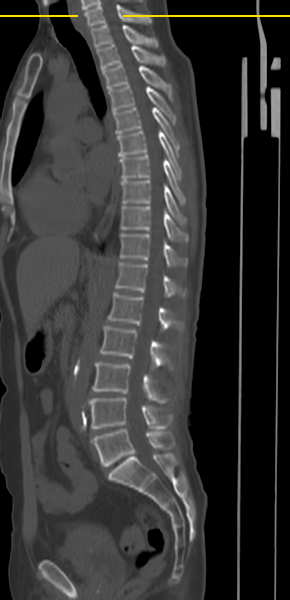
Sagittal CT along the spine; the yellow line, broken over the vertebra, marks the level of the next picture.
Level: T1.
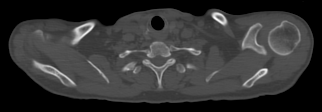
Axial CT, bone window.
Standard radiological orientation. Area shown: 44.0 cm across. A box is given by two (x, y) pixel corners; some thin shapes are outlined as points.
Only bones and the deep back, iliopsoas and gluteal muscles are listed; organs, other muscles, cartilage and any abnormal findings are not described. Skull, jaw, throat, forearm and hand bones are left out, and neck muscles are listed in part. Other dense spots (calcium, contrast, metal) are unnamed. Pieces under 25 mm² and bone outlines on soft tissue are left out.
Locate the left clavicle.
At (211, 11)-(227, 26).
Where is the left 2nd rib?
At (186, 64)-(196, 68).
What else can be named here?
Left scapula: (242, 23)-(267, 55) and (242, 68)-(268, 87) and (208, 73)-(213, 80)
Left humerus: (267, 20)-(300, 56)
T1 vertebra: (147, 42)-(170, 57) and outline (171, 58) (175, 60) (174, 63) (162, 72) (160, 88) (156, 72) (143, 64) (142, 60) (146, 59) (154, 66) (160, 67)
Right 1st rib: (119, 50)-(132, 57)
Left 1st rib: (185, 48)-(201, 55) and (172, 46)-(179, 50)
Part of T2: (176, 64)-(184, 72) and (134, 66)-(140, 72)
Right scapula: outline (36, 30) (42, 32) (45, 44) (33, 51) (33, 57) (40, 63) (51, 65) (62, 72) (74, 82) (75, 86) (64, 84) (54, 75) (41, 70) (32, 63) (28, 54) (28, 41) and (92, 64)-(106, 80)
Right clavicle: (56, 21)-(94, 44) and (46, 35)-(50, 39)
Right 2nd rib: (123, 62)-(135, 70)
Left deep back muscles: (163, 70)-(181, 87)
Right deep back muscles: (134, 69)-(155, 87)